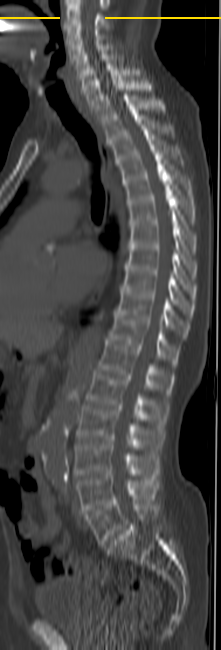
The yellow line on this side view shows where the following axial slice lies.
Level: C2.
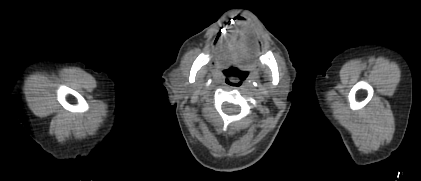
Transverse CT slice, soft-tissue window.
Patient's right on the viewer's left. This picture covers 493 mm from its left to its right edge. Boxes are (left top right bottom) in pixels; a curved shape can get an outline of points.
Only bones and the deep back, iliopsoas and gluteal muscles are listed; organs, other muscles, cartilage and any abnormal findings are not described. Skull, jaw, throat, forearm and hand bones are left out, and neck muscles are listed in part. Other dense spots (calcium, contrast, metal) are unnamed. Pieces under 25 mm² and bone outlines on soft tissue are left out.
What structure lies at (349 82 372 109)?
Left humerus.
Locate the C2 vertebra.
Outline 218,89 227,92 235,90 244,99 251,98 255,102 253,104 247,100 249,112 230,121 225,128 214,101.
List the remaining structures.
Right humerus: (57 86 87 112)